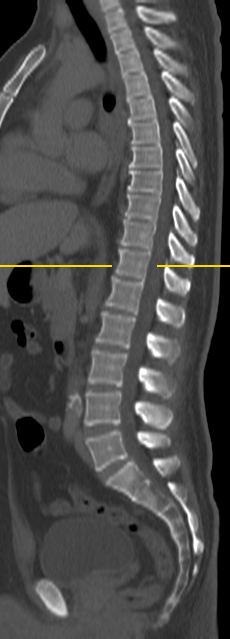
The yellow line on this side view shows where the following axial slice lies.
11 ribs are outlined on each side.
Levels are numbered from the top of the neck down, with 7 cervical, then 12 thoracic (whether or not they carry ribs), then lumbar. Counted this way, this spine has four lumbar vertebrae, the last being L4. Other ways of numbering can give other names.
The line runs through the body of T11.
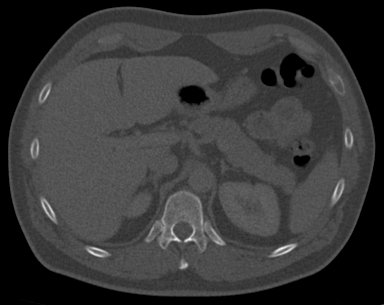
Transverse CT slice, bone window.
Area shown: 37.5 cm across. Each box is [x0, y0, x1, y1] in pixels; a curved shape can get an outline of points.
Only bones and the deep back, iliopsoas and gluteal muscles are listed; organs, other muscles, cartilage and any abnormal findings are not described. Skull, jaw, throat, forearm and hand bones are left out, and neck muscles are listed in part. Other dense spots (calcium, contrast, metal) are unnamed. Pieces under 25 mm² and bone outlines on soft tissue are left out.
Anatomy:
- Part of T10: [178, 259, 187, 269]
- T11 vertebra: [158, 191, 207, 252]
- Left 7th rib: [329, 76, 344, 95]
- Left 8th rib: [345, 130, 351, 149]
- Left 9th rib: [331, 179, 344, 205]
- Left 10th rib: [268, 243, 296, 256]
- Left 11th rib: [204, 222, 224, 244]
- Right 7th rib: [38, 83, 50, 104]
- Right 8th rib: [31, 139, 37, 159]
- Right 9th rib: [41, 197, 56, 222]
- Right 10th rib: [86, 247, 110, 256]
- Right 11th rib: [146, 221, 161, 241]
- Left deep back muscles: [189, 247, 256, 278]
- Right deep back muscles: [115, 245, 177, 273]